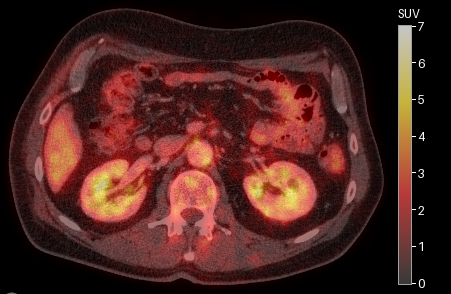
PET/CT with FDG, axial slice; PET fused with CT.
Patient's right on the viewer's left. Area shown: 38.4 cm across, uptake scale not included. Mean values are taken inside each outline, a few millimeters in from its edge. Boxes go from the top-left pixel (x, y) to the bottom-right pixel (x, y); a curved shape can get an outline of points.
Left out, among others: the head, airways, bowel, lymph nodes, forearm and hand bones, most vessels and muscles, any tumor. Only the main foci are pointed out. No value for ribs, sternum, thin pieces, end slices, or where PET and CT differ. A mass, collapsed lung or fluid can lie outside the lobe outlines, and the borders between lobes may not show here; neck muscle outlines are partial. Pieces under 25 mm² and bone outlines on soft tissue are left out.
The slice passes through the abdomen.
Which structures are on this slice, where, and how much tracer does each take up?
The left kidney is at (242, 161) to (315, 220), SUVmean about 3.6. Right kidney (80, 160) to (147, 220): SUVmean about 3.9. Liver, (44, 103) to (83, 193), SUVmean about 3.2. Aorta, (187, 141) to (212, 166), SUVmean about 3.2. The inferior vena cava is at (154, 135) to (181, 156), SUVmean about 2.1. The left deep back muscles are at (199, 234) to (278, 268), SUVmean about 1.1. The right deep back muscles are at (100, 229) to (183, 265), SUVmean about 1.1. Left psoas at (221, 192) to (232, 219). Right psoas at (156, 187) to (166, 214). The vertebrae (parts of two levels) are at (148, 171) to (215, 239) and (177, 227) to (181, 234) and (185, 252) to (193, 259), SUVmean about 2.8. Right ribs at (40, 104) to (50, 123) and (36, 158) to (41, 180) and (60, 217) to (79, 230). Left ribs: (350, 135) to (357, 153) and (347, 181) to (355, 202) and (294, 229) to (317, 242).
On PET there is increased uptake at (255, 189) to (259, 195), in or next to the left kidney (peak SUV 5.8 in this picture). Increased uptake in or close to the right kidney lies at (96, 178) to (106, 193); peak SUV 6.1 in this picture.